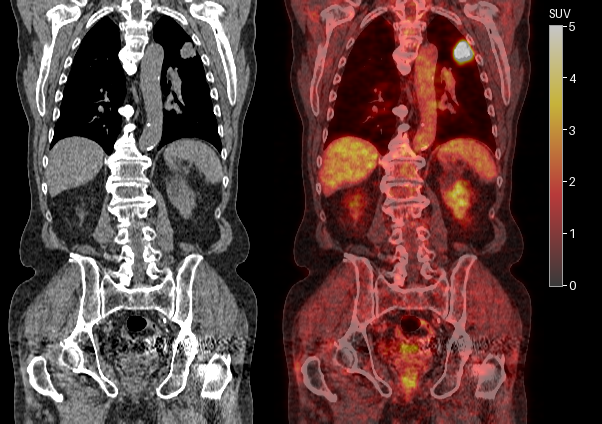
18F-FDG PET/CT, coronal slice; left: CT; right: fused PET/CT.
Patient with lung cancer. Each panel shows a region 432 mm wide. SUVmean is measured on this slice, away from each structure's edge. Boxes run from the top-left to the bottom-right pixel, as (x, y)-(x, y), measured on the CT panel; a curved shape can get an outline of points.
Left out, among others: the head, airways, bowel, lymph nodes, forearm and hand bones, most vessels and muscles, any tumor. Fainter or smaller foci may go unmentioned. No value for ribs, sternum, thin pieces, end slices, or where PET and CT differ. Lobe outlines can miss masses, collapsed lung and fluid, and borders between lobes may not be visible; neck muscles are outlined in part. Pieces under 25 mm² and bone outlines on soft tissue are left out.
The plane lies in the back part of the trunk.
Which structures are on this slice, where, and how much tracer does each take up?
[{"structure": "left kidney", "location": "(167, 178)-(194, 217)", "uptake": "SUVmean about 2.7"}, {"structure": "liver", "location": "(46, 137)-(102, 196)", "uptake": "SUVmean about 2.7"}, {"structure": "left lower lobe", "location": "(158, 54)-(220, 151)", "uptake": "SUVmean about 0.7"}, {"structure": "right lower lobe", "location": "(50, 64)-(124, 153)", "uptake": "SUVmean about 0.7"}, {"structure": "left upper lobe", "location": "(153, 17)-(201, 67)", "uptake": "SUVmean about 0.7"}, {"structure": "right upper lobe", "location": "(65, 17)-(119, 87)", "uptake": "SUVmean about 0.6"}, {"structure": "spleen", "location": "(164, 139)-(222, 183) and (183, 167)-(188, 172)", "uptake": "SUVmean about 2.3"}, {"structure": "aorta", "location": "(138, 43)-(163, 149)", "uptake": "SUVmean about 2.1"}, {"structure": "pulmonary artery", "location": "(173, 75)-(180, 91)"}, {"structure": "left gluteus medius", "location": "(195, 265)-(241, 342)", "uptake": "SUVmean about 1.1"}, {"structure": "right gluteus medius", "location": "(24, 263)-(79, 355)", "uptake": "SUVmean about 1.0"}, {"structure": "left gluteus minimus", "location": "(199, 334)-(204, 337)"}, {"structure": "right gluteus minimus", "location": "outline (73, 310) (76, 311) (76, 318) (72, 331) (65, 339) (59, 340) (51, 352) (44, 354) (45, 349) (54, 342) (63, 329)", "uptake": "SUVmean about 0.9"}, {"structure": "left psoas", "location": "(152, 189)-(172, 247)", "uptake": "SUVmean about 0.9"}, {"structure": "right psoas", "location": "(95, 199)-(110, 241)", "uptake": "SUVmean about 0.8"}, {"structure": "left hip bone", "location": "(156, 253)-(201, 399)", "uptake": "SUVmean about 0.9"}, {"structure": "right ilium, acetabulum and ischium", "location": "outline (70, 253) (90, 257) (98, 268) (100, 318) (97, 324) (91, 326) (90, 333) (100, 372) (103, 377) (117, 388) (117, 393) (114, 397) (106, 395) (106, 392) (101, 389) (101, 386) (89, 374) (77, 372) (73, 369) (75, 367) (75, 356) (61, 346) (60, 341) (62, 343) (69, 338) (71, 332) (75, 329) (83, 294) (81, 268) (77, 262) (68, 260) (71, 258)", "uptake": "SUVmean about 0.9"}, {"structure": "sacrum", "location": "(100, 276)-(174, 318)", "uptake": "SUVmean about 1.2"}, {"structure": "left clavicle", "location": "(185, 0)-(194, 1)"}, {"structure": "right clavicle", "location": "(68, 0)-(86, 7)"}, {"structure": "left femur", "location": "(201, 353)-(231, 399)", "uptake": "SUVmean about 0.7"}, {"structure": "right femur", "location": "(27, 356)-(61, 402) and (59, 347)-(78, 367)", "uptake": "SUVmean about 0.5"}, {"structure": "left scapula", "location": "outline (202, 0) (212, 0) (222, 9) (218, 18) (229, 45) (235, 73) (235, 98) (232, 104) (227, 95) (227, 79) (213, 30) (209, 23) (194, 18) (190, 12) (191, 2) (201, 2)", "uptake": "SUVmean about 1.0"}, {"structure": "right scapula", "location": "outline (61, 0) (68, 6) (71, 2) (76, 4) (79, 8) (79, 14) (74, 22) (65, 23) (56, 32) (47, 76) (42, 86) (44, 113) (40, 115) (37, 108) (35, 88) (45, 43) (51, 42) (51, 23) (48, 20) (47, 13) (48, 9)", "uptake": "SUVmean about 1.1"}, {"structure": "vertebrae (parts of 16 levels)", "location": "(122, 0)-(133, 7) and (138, 0)-(149, 7) and outline (113, 4) (115, 6) (119, 6) (120, 8) (129, 8) (130, 20) (135, 22) (125, 23) (127, 19) (121, 12) (115, 10) and outline (152, 6) (157, 7) (154, 10) (152, 10) (146, 18) (143, 19) (145, 23) (139, 23) (142, 20) (142, 8) (151, 8) and (124, 24)-(147, 38) and (124, 39)-(146, 55) and (123, 54)-(141, 68) and (125, 69)-(135, 74) and (126, 105)-(131, 108) and (126, 114)-(130, 121) and (126, 124)-(133, 125) and (120, 126)-(133, 140) and (115, 144)-(146, 158) and (111, 161)-(149, 181) and (109, 182)-(150, 203) and (111, 203)-(150, 224) and (142, 227)-(155, 239) and (114, 229)-(128, 243) and (143, 244)-(161, 262) and (104, 246)-(133, 265) and (106, 263)-(132, 280) and (147, 263)-(170, 279)", "uptake": "SUVmean about 1.7"}, {"structure": "right ribs", "location": "outline (103, 8) (111, 8) (112, 10) (110, 12) (106, 12) (89, 25) (87, 25) (92, 15) and (119, 23)-(123, 29) and (73, 38)-(79, 48) and (64, 56)-(70, 68) and (59, 73)-(66, 83) and (54, 90)-(61, 100) and (53, 109)-(58, 119) and (49, 128)-(53, 140) and (42, 156)-(46, 166) and (42, 182)-(46, 192) and (46, 210)-(51, 219)"}, {"structure": "left ribs", "location": "outline (157, 8) (168, 8) (176, 13) (180, 13) (185, 23) (181, 22) (177, 18) (174, 18) (173, 16) (170, 16) (169, 14) (166, 14) (165, 12) (159, 12) and (148, 23)-(150, 29) and (192, 34)-(199, 44) and (202, 54)-(208, 65) and (206, 73)-(213, 82) and (211, 88)-(216, 100) and (214, 105)-(219, 115) and (218, 124)-(222, 136) and (221, 148)-(225, 158) and (223, 176)-(227, 187) and (214, 208)-(219, 217)"}]
A focus of increased uptake lies in the left lung field, in or next to the left upper lobe, at (179, 39)-(198, 63); peak over SUV 5, where the scale ends.